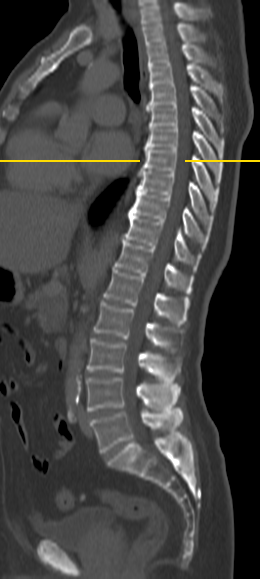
The yellow line on this side view shows where the following axial slice lies.
Level: T8.
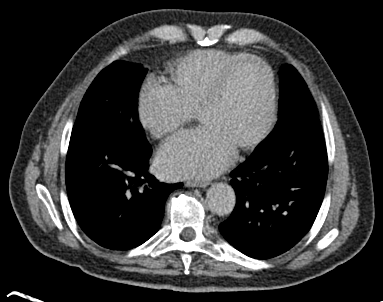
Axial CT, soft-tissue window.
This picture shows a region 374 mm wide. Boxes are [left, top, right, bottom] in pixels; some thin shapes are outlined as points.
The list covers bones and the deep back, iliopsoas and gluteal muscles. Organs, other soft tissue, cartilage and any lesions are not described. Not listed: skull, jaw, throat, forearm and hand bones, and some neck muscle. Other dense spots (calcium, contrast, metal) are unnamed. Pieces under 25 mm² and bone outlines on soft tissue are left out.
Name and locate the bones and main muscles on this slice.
Labeled structures:
- Part of T7: [181, 254, 191, 268]
- T8 vertebra: [152, 195, 223, 259]
- Left 6th rib: [323, 106, 334, 164]
- Left 7th rib: outline 327,197 329,197 328,210 322,225 315,232 311,241 306,244 310,238 310,229
- Left 8th rib: outline 217,240 231,246 249,259 265,263 265,267 249,267 225,259
- Right 6th rib: [61, 122, 71, 154]
- Right 7th rib: [61, 194, 83, 242]
- Right 8th rib: outline 165,226 168,227 167,235 148,253 130,255 130,252
- Sternum: [199, 32, 215, 45]
- Left scapula: [318, 229, 337, 248]
- Right scapula: outline 38,185 42,185 49,193 60,227 55,223 46,205 39,197 36,188
- Left deep back muscles: [192, 256, 232, 275]
- Right deep back muscles: [142, 252, 180, 271]